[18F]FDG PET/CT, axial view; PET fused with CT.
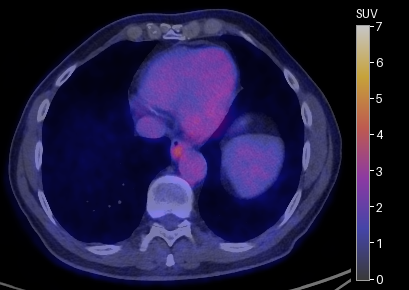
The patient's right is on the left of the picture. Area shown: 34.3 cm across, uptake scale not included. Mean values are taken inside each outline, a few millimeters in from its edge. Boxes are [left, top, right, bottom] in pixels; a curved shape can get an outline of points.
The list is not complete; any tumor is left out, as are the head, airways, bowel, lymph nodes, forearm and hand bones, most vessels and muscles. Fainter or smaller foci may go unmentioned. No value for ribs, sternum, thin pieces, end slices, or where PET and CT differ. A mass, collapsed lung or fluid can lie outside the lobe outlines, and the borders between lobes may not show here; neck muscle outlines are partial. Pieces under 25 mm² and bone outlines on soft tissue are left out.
Lower chest and upper abdomen.
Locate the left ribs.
At [244, 35, 253, 43] and [285, 71, 298, 91] and [301, 105, 311, 127] and [302, 144, 308, 170] and [280, 192, 299, 225] and [219, 243, 250, 251].
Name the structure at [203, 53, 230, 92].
Left ventricle, SUVmean 2.3.
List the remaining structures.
Sternum: [163, 29, 185, 39]
Left deep back muscles: [175, 241, 224, 265]; SUVmean 0.7
Right lower lobe: [42, 88, 169, 242]; SUVmean 0.6
Right ribs: [56, 67, 73, 86] and [38, 100, 48, 121] and [35, 143, 41, 169] and [38, 192, 54, 223] and [89, 246, 120, 254]
Right middle lobe: [58, 42, 152, 92]; SUVmean 0.3
Right deep back muscles: [121, 241, 165, 265]; SUVmean 0.8
Left upper lobe: [222, 36, 278, 85]; SUVmean 0.4
Vertebrae (parts of three levels): [159, 176, 189, 191] and [147, 194, 190, 217] and [140, 227, 192, 250] and [166, 254, 172, 265]; SUVmean 1.0
Right ventricle: [142, 47, 206, 110]; SUVmean 1.9
Left lower lobe: [199, 71, 303, 241]; SUVmean 0.6
Spleen: [224, 134, 281, 195]; SUVmean 1.8
Inferior vena cava: [136, 117, 164, 138]; SUVmean 2.0
Aorta: [178, 150, 206, 181]; SUVmean 2.3
Myocardium: [180, 47, 237, 135]; SUVmean 2.2